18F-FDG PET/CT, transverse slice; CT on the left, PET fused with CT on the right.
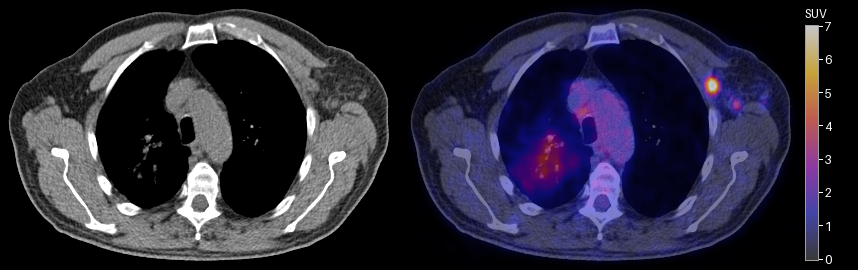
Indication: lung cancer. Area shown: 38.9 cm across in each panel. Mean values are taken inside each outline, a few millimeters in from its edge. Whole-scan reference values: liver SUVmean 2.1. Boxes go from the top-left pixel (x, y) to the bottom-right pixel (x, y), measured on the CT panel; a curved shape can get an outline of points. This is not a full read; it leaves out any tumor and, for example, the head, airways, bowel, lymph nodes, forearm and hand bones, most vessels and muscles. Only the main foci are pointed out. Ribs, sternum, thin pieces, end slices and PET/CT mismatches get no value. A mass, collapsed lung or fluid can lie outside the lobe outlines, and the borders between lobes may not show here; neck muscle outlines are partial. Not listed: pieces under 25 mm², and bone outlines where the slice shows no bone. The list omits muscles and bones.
Thoracic level.
[{"structure": "lower lobe of the left lung", "location": "(221, 160) to (293, 216)", "uptake": "mean SUV 0.4, well below the liver"}, {"structure": "upper lobe of the left lung", "location": "(195, 41) to (305, 176)", "uptake": "mean SUV 0.4, well below the liver"}, {"structure": "upper lobe of the right lung", "location": "(96, 52) to (189, 206)", "uptake": "mean SUV 0.9, below the liver"}, {"structure": "aorta", "location": "(190, 90) to (231, 162)", "uptake": "mean SUV 1.9, similar to the liver"}]
A focus of increased uptake lies in the chest, left of the midline, at (302, 76) to (317, 95); peak above the display maximum of SUV 7. There is a focus of increased uptake in the chest, right of the midline (SUV up to 4.3 here), at (130, 135) to (160, 179). Focal uptake in the chest, right of the midline, next to the upper lobe of the right lung and the aorta, at (174, 106) to (187, 116): SUV up to 3.6 here. A focus of increased uptake lies in the chest, left of the midline, at (332, 102) to (337, 108); SUV up to 3.4 here.